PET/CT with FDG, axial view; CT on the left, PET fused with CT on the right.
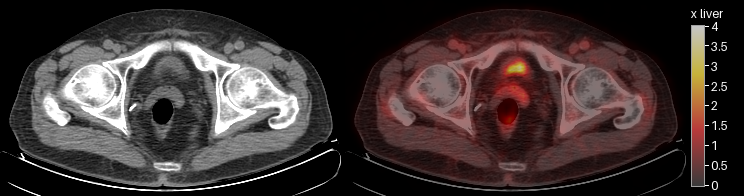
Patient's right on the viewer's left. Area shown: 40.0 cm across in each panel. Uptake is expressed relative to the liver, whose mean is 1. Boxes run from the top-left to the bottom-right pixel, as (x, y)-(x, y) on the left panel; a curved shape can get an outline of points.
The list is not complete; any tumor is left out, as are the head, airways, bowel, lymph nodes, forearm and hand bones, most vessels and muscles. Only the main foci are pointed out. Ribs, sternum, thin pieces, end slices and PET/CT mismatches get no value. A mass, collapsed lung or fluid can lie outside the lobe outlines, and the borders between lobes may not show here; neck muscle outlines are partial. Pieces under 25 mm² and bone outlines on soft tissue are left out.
The slice passes through the pelvis.
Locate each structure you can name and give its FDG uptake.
Structures:
Bladder: (155, 54)-(185, 73); up to 3.5 x liver
Left femoral artery: (234, 41)-(243, 49)
Right femoral artery: (103, 40)-(112, 48)
Left femoral vein: (223, 43)-(233, 53)
Right femoral vein: (112, 44)-(121, 52)
Left gluteus maximus: (192, 127)-(301, 169); about 0.3 x liver
Right gluteus maximus: (36, 120)-(144, 167); about 0.4 x liver
Right gluteus medius: (35, 86)-(44, 107)
Left iliopsoas muscle: (237, 47)-(271, 66); about 0.4 x liver
Right iliopsoas muscle: (72, 45)-(105, 59); about 0.4 x liver
Left pelvic bone around the acetabulum: outline (182, 43) (197, 47) (211, 57) (238, 65) (234, 72) (223, 79) (222, 91) (254, 112) (215, 135) (218, 112) (215, 77) (197, 66) (193, 51); about 0.5 x liver
Right pelvic bone around the acetabulum: outline (151, 45) (146, 62) (133, 69) (125, 78) (123, 117) (126, 134) (83, 109) (86, 104) (97, 106) (104, 103) (120, 84) (118, 76) (104, 66) (104, 62) (132, 56); about 0.5 x liver
Coccyx or lowest sacrum: (155, 163)-(179, 170)
Left femur: (226, 66)-(297, 128); about 0.2 x liver
Right femur: (64, 64)-(115, 109) and (45, 97)-(66, 124); about 0.3 x liver